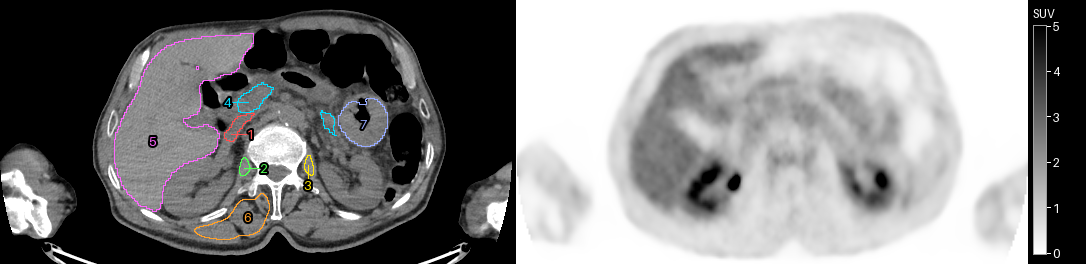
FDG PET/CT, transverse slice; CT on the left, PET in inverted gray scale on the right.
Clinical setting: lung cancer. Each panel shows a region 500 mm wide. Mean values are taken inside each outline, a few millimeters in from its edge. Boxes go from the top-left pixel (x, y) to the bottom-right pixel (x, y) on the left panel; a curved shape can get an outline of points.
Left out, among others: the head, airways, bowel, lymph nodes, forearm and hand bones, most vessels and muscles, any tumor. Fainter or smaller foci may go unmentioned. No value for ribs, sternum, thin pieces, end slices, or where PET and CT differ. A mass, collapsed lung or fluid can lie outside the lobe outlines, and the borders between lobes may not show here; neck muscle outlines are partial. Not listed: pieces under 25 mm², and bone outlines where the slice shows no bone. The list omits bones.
Abdomen.
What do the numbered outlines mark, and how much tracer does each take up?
1: inferior vena cava, SUVmean about 2.0, similar to the liver
2: right psoas
3: left psoas
4: pancreas, SUVmean about 1.8, below the liver
5: liver, SUVmean about 2.3
6: right deep back muscles, SUVmean about 0.7
7: stomach, SUVmean about 1.7, below the liver
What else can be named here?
Left kidney: (318, 155) to (382, 208); SUVmean about 3.2, above the liver
Right kidney: (164, 158) to (231, 214); SUVmean about 3.9, above the liver
Aorta: (277, 106) to (302, 125); SUVmean about 2.2, similar to the liver
Left deep back muscles: (283, 191) to (351, 236); SUVmean about 0.8
Increased uptake in or close to the left kidney lies at (337, 185) to (342, 191) and (359, 171) to (371, 189); brightest of these: peak over SUV 5, where the scale ends. Increased uptake in or close to the right kidney lies at (172, 164) to (204, 209) and (212, 174) to (224, 190); brightest of these: peak over SUV 5, where the scale ends.